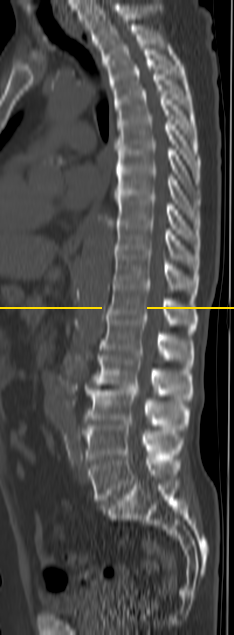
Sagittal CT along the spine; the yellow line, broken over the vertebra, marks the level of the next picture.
The slice is at T12.
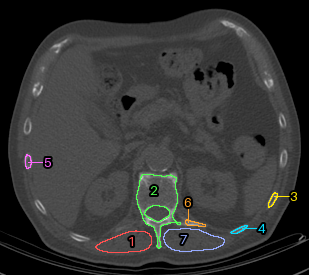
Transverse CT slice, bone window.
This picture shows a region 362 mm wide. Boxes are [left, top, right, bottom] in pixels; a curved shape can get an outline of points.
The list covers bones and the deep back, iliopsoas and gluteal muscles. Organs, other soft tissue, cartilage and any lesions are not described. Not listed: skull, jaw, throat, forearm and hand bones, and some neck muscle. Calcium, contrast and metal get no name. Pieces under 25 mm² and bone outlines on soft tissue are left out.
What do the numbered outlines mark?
1: right paraspinal muscles
2: T12
3: left rib 10
4: left rib 11
5: right rib 9
6: left rib 12
7: left paraspinal muscles
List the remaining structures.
Left rib 7: [265, 77, 272, 87]
Left rib 8: [279, 113, 285, 127]
Left rib 9: [280, 152, 286, 167]
Right rib 7: [33, 84, 41, 95]
Right rib 8: [24, 118, 30, 134]
Right rib 10: [35, 200, 45, 214]
Right rib 11: [70, 233, 88, 241]